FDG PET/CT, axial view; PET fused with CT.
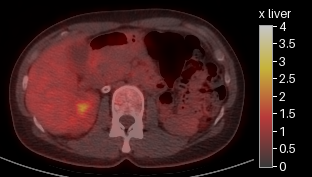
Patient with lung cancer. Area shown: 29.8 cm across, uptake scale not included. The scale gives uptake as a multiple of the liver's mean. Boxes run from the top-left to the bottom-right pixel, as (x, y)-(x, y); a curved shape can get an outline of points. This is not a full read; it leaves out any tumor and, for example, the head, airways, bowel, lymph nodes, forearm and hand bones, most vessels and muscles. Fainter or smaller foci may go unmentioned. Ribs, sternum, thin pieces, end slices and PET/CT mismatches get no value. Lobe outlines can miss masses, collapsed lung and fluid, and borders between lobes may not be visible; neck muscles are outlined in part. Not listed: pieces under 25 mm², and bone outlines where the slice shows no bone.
Abdominal level.
| Structure | Location | Uptake |
|---|---|---|
| gallbladder | (66, 41)-(89, 70) | mean uptake 0.7 times the liver's |
| right kidney | (68, 94)-(94, 128) | mean uptake 1.6 times the liver's |
| liver | (26, 37)-(81, 133) | here 1.1 times the whole liver's mean |
| pancreas | (94, 47)-(134, 69) | mean uptake 0.7 times the liver's |
| stomach | (116, 33)-(144, 54) | mean uptake 0.8 times the liver's |
| aorta | (131, 69)-(146, 82) | - |
| inferior vena cava | (103, 67)-(122, 81) | mean uptake 0.8 times the liver's |
| left deep back muscles | (132, 133)-(180, 157) | mean uptake 0.3 times the liver's |
| right deep back muscles | (72, 133)-(120, 156) | mean uptake 0.4 times the liver's |
| left psoas | (146, 99)-(156, 124) | - |
| right psoas | (98, 99)-(108, 123) | - |
| vertebrae (parts of two levels) | (109, 86)-(143, 138) and (115, 129)-(123, 135) and (122, 130)-(137, 152) | mean uptake 0.9 times the liver's |
| right ribs | (22, 76)-(27, 89) and (34, 117)-(42, 130) | - |
| left rib | (215, 108)-(223, 123) | - |
On PET there is increased uptake at (80, 105)-(85, 110), in or next to the right kidney (peak uptake 2.3 times the liver's mean).